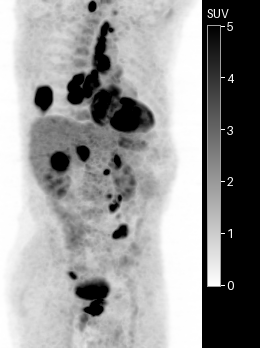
FDG PET maximum intensity projection (MIP), seen from 35° right of the front (right anterior oblique), from the shoulders to the upper thighs; darker means more uptake.
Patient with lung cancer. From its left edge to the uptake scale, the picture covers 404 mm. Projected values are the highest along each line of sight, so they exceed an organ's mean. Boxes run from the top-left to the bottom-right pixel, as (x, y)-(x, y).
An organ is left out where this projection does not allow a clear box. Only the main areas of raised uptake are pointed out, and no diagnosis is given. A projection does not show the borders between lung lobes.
[{"structure": "heart", "location": "(81, 83)-(155, 135)", "uptake": "peak above the display maximum of SUV 5"}, {"structure": "liver", "location": "(25, 115)-(149, 201)", "uptake": "around SUV 2.4 as projected"}, {"structure": "right adrenal", "location": "(71, 142)-(88, 161)", "uptake": "above the display maximum of SUV 5"}, {"structure": "left kidney", "location": "(101, 143)-(140, 204)", "uptake": "SUV up to 4.1 here"}, {"structure": "right kidney", "location": "(37, 145)-(82, 203)", "uptake": "SUV up to 4.5 here"}, {"structure": "bladder", "location": "(73, 281)-(111, 317)", "uptake": "peak above the display maximum of SUV 5"}]
There is a focus of increased uptake in the lower neck, right of the midline (peak above the display maximum of SUV 5), at (87, 0)-(97, 12). An area of increased uptake lies in the chest, covering (67, 20)-(115, 104); peak above the display maximum of SUV 5. A focus of increased uptake lies in the right lung field, in or next to the lower lobe of the right lung, at (33, 86)-(52, 113); peak above the display maximum of SUV 5. There is a focus of increased uptake over the left adrenal (peak above the display maximum of SUV 5), at (114, 154)-(121, 168).
Further areas of uptake project over the abdomen or pelvis at (48, 151)-(69, 173), (111, 224)-(128, 239), (108, 203)-(117, 212), (68, 271)-(77, 279), (102, 169)-(109, 176) and (117, 194)-(122, 201); highest among them: peak above the display maximum of SUV 5.